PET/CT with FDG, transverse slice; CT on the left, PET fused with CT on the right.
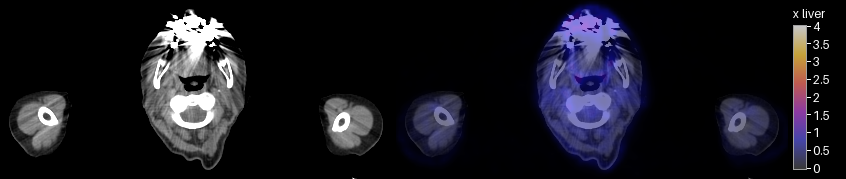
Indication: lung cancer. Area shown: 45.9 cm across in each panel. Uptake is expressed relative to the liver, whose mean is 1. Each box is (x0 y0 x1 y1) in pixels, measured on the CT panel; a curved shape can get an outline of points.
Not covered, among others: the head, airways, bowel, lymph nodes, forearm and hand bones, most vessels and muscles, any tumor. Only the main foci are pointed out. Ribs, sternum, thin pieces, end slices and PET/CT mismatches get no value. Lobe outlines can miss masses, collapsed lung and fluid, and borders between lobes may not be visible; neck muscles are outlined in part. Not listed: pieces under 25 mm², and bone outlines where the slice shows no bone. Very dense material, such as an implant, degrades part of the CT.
Level of the upper cervical spine.
[{"structure": "left humerus", "location": "(333 112 350 130)", "uptake": "mean uptake 0.3 times the liver's"}, {"structure": "right humerus", "location": "(38 106 56 125)", "uptake": "mean uptake 0.3 times the liver's"}, {"structure": "cervical vertebrae (parts of two levels)", "location": "(175 93 210 106) and (202 96 214 109) and (170 97 183 112) and (173 114 211 128)"}]